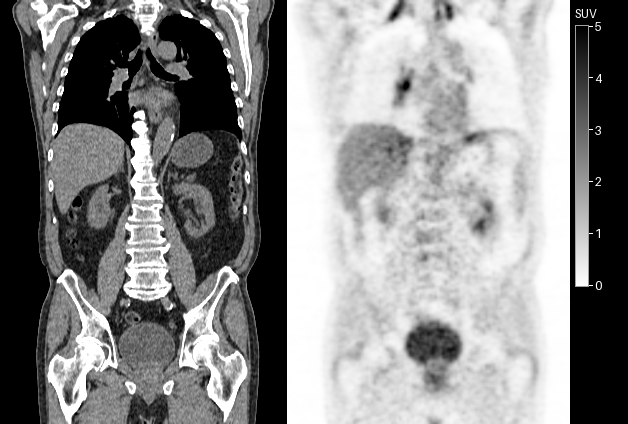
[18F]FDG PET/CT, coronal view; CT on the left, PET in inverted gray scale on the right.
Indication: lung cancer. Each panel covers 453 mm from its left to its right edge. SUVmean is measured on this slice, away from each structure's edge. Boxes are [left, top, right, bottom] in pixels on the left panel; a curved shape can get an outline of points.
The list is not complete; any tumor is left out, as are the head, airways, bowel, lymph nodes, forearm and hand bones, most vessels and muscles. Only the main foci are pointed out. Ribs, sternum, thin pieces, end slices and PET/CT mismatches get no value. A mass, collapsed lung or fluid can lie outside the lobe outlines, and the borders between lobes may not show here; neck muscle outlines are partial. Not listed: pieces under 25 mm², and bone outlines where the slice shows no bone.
The plane lies in the middle of the trunk.
[{"structure": "left adrenal gland", "location": "[167, 171, 176, 181]"}, {"structure": "right adrenal gland", "location": "[115, 158, 123, 173]"}, {"structure": "urinary bladder", "location": "[119, 325, 173, 363]", "uptake": "peak SUV 4.7 in this picture"}, {"structure": "left kidney", "location": "[172, 182, 214, 237]", "uptake": "SUVmean 1.6"}, {"structure": "right kidney", "location": "[87, 184, 109, 228]", "uptake": "SUVmean 1.8"}, {"structure": "liver", "location": "[51, 124, 123, 213]", "uptake": "SUVmean 2.2"}, {"structure": "left lower lobe", "location": "[177, 88, 241, 138]", "uptake": "SUVmean 0.3"}, {"structure": "right lower lobe", "location": "[57, 83, 133, 143]", "uptake": "SUVmean 0.4"}, {"structure": "right middle lobe", "location": "[87, 83, 108, 93]"}, {"structure": "left upper lobe", "location": "[159, 15, 232, 97]", "uptake": "SUVmean 0.2"}, {"structure": "right upper lobe", "location": "[64, 15, 139, 85]", "uptake": "SUVmean 0.3"}, {"structure": "pancreas", "location": "[187, 174, 192, 179]"}, {"structure": "stomach", "location": "[171, 133, 212, 166]", "uptake": "SUVmean 1.1"}, {"structure": "left atrium", "location": "[134, 90, 164, 108]"}, {"structure": "aorta", "location": "[152, 118, 174, 160] and [158, 41, 176, 59]", "uptake": "SUVmean 1.6"}, {"structure": "pulmonary artery", "location": "[167, 64, 188, 78] and [120, 79, 125, 82]", "uptake": "SUVmean 1.6"}, {"structure": "left gluteus medius", "location": "[223, 283, 245, 346]", "uptake": "SUVmean 1.0"}, {"structure": "right gluteus medius", "location": "[46, 285, 67, 357]", "uptake": "SUVmean 0.9"}, {"structure": "left gluteus minimus", "location": "[212, 298, 230, 350]", "uptake": "SUVmean 0.9"}, {"structure": "right gluteus minimus", "location": "outline 68,298 72,298 76,304 81,324 72,346 63,354 57,354 59,349 64,346 71,331 71,313 68,307", "uptake": "SUVmean 1.0"}, {"structure": "left iliopsoas", "location": "outline 165,210 168,210 169,217 173,221 176,232 180,236 180,241 190,259 192,275 194,276 192,288 197,289 207,276 214,276 215,278 214,286 194,307 187,307 181,295 177,292 175,283 170,275 168,256 170,242 165,235 165,223 167,222 163,217", "uptake": "SUVmean 0.7"}, {"structure": "right iliopsoas", "location": "outline 124,210 125,215 122,218 125,236 123,242 125,253 123,275 107,309 105,312 101,312 82,294 78,280 80,278 84,281 88,289 97,290 99,265 110,245 116,223", "uptake": "SUVmean 0.8"}, {"structure": "left ilium and acetabulum", "location": "outline 223,266 229,266 236,274 237,280 236,282 232,280 226,285 215,302 211,313 211,329 218,340 200,344 194,350 191,346 189,352 197,362 195,367 189,367 188,365 179,367 179,356 181,355 185,329 184,313 197,306 212,292 218,272", "uptake": "SUVmean 0.9"}, {"structure": "left inferior pubic (ischiopubic) ramus and ischium", "location": "[163, 381, 173, 395]", "uptake": "SUVmean 1.3"}, {"structure": "right ilium and acetabulum", "location": "outline 65,274 74,274 81,294 95,310 105,317 113,341 115,361 117,362 115,367 110,365 104,367 104,360 108,357 108,353 105,350 99,350 96,346 91,346 90,344 79,344 76,340 82,331 82,319 77,304 63,283 57,282 57,278", "uptake": "SUVmean 0.9"}, {"structure": "right inferior pubic (ischiopubic) ramus", "location": "[125, 381, 134, 393]"}, {"structure": "sacrum", "location": "[126, 289, 166, 299]", "uptake": "SUVmean 0.9"}, {"structure": "right clavicle", "location": "[72, 0, 89, 7]", "uptake": "SUVmean 0.9"}, {"structure": "left femur", "location": "[192, 340, 246, 419]", "uptake": "SUVmean 0.5"}, {"structure": "right femur", "location": "[48, 341, 103, 423]", "uptake": "SUVmean 0.5"}, {"structure": "left humerus", "location": "[238, 0, 248, 7]"}, {"structure": "right humerus", "location": "[31, 0, 48, 18]", "uptake": "SUVmean 0.5"}, {"structure": "left scapula", "location": "outline 212,0 237,0 241,6 247,8 245,23 250,60 250,82 247,95 245,93 246,73 234,23 228,12 212,7", "uptake": "SUVmean 0.9"}, {"structure": "right scapula", "location": "[37, 0, 76, 48] and [43, 64, 44, 68]", "uptake": "SUVmean 0.8"}, {"structure": "vertebrae (parts of 12 levels)", "location": "[134, 0, 157, 3] and [135, 4, 156, 18] and [139, 19, 154, 31] and [134, 113, 144, 119] and [132, 122, 145, 128] and [131, 128, 148, 143] and [131, 144, 150, 164] and [131, 163, 154, 181] and [131, 182, 161, 198] and [128, 204, 162, 220] and [125, 223, 164, 243] and [126, 244, 168, 265] and [125, 268, 168, 288]", "uptake": "SUVmean 1.3"}, {"structure": "right ribs", "location": "[125, 4, 135, 8] and [104, 9, 115, 18] and [84, 23, 94, 29] and [71, 38, 78, 44] and [65, 54, 72, 61] and [60, 68, 67, 76] and [57, 86, 63, 95] and [52, 103, 58, 112] and [52, 124, 56, 134] and [48, 148, 51, 158] and [49, 180, 51, 190] and [52, 216, 55, 222]"}, {"structure": "left ribs", "location": "[157, 4, 161, 8] and [181, 11, 191, 18] and [200, 21, 209, 27] and [215, 32, 222, 40] and [224, 49, 229, 57] and [227, 66, 233, 74] and [230, 83, 236, 91] and [235, 99, 241, 106] and [238, 116, 242, 127] and [240, 141, 245, 153] and [245, 171, 248, 181] and [243, 204, 245, 213]"}]
On PET there is increased uptake at [123, 330, 144, 346], [149, 328, 157, 339] and [155, 345, 169, 355], in or next to the urinary bladder (brightest of these: peak SUV 4.7 in this picture).
There is a focus of increased uptake in the right lung field (peak above SUV 5, the top of the scale), at [110, 79, 122, 98]. A focus of increased uptake lies in the lower neck, right of the midline, next to the right upper lobe and a right rib, at [102, 0, 116, 20]; peak above SUV 5, the top of the scale. There is a focus of increased uptake in the lower neck, left of the midline, next to the spine and the left upper lobe (peak SUV 4.8 in this picture), at [159, 4, 164, 18].